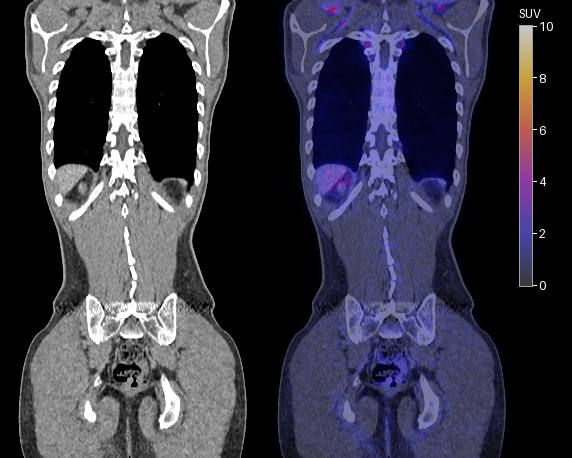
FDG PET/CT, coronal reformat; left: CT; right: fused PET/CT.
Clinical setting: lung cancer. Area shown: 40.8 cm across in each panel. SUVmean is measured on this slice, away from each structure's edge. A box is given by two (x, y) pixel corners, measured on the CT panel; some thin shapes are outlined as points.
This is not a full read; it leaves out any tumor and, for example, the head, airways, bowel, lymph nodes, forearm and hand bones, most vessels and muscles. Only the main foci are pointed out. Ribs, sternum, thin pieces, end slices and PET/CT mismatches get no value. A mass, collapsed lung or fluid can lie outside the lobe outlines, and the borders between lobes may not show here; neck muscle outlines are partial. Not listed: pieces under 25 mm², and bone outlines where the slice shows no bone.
The plane lies in the back part of the trunk.
Structures:
- Right kidney: (79, 184)-(82, 190)
- Liver: (57, 165)-(86, 192); SUVmean 2.6
- Left lower lobe: (137, 49)-(197, 181); SUVmean 0.7
- Right lower lobe: (54, 58)-(110, 170); SUVmean 0.9
- Left upper lobe: (147, 34)-(187, 57); SUVmean 0.5
- Right upper lobe: (61, 39)-(105, 72); SUVmean 0.8
- Spleen: (180, 180)-(186, 185)
- Left deep back muscles: (127, 175)-(175, 312) and (129, 6)-(150, 31); SUVmean 0.8
- Right deep back muscles: (75, 188)-(129, 312) and (102, 8)-(123, 33); SUVmean 0.8
- Left gluteus maximus: (141, 315)-(232, 457); SUVmean 0.7
- Right gluteus maximus: (32, 312)-(116, 457); SUVmean 0.7
- Left gluteus medius: (178, 300)-(193, 335)
- Right gluteus medius: (78, 315)-(80, 320)
- Left ilium: (157, 293)-(175, 344); SUVmean 1.3
- Left ischium: (158, 375)-(179, 429); SUVmean 1.0
- Right ilium: (86, 295)-(103, 342); SUVmean 1.1
- Right ischium: (84, 400)-(94, 421)
- Right hip bone: (94, 379)-(97, 386)
- Sacrum: outline (131, 302) (134, 302) (136, 312) (144, 313) (147, 319) (152, 315) (156, 319) (161, 328) (159, 332) (160, 342) (155, 341) (147, 333) (139, 317) (132, 312) (124, 317) (118, 329) (110, 337) (101, 341) (100, 327) (106, 322) (106, 319) (108, 317) (116, 317) (117, 313) (126, 312) (127, 306) and (120, 325)-(141, 337); SUVmean 1.3
- Left scapula: outline (221, 0) (227, 0) (228, 5) (208, 34) (206, 50) (209, 72) (207, 74) (205, 36) (201, 31) (191, 29) (190, 24) (201, 30) (209, 28) (218, 14); SUVmean 0.8
- Right scapula: outline (33, 13) (45, 34) (55, 32) (64, 26) (62, 31) (54, 33) (47, 39) (43, 70) (42, 60) (45, 53) (45, 43) (42, 36) (32, 29) (31, 17)
- Vertebrae (parts of 16 levels): (124, 11)-(127, 20) and (122, 23)-(130, 33) and (105, 30)-(144, 44) and (114, 45)-(119, 67) and (129, 45)-(134, 67) and (113, 68)-(135, 83) and (113, 84)-(134, 100) and (111, 101)-(135, 117) and (111, 118)-(133, 132) and (111, 135)-(115, 145) and (128, 135)-(132, 145) and (108, 150)-(138, 179) and (108, 176)-(113, 185) and (132, 176)-(135, 181) and (116, 182)-(127, 196) and (109, 193)-(113, 200) and (135, 193)-(137, 198) and (122, 203)-(126, 217) and (125, 227)-(127, 243) and (127, 246)-(133, 264) and (130, 267)-(136, 279) and (129, 282)-(135, 296); SUVmean 2.0
- Right ribs: (89, 32)-(104, 40) and (61, 38)-(81, 52) and (105, 47)-(114, 55) and (53, 62)-(63, 74) and (111, 62)-(114, 72) and (49, 81)-(56, 93) and (48, 98)-(55, 110) and (47, 118)-(53, 132) and (106, 131)-(110, 140) and (46, 141)-(52, 153) and (101, 154)-(107, 164) and (48, 163)-(54, 177) and outline (101, 182) (102, 185) (100, 189) (83, 211) (79, 215) (69, 219) (69, 216) (73, 212) (88, 202) (92, 191) and (55, 195)-(60, 204)
- Left ribs: (145, 30)-(157, 37) and (179, 38)-(193, 50) and (135, 47)-(141, 55) and (192, 62)-(200, 74) and (134, 62)-(137, 72) and (196, 83)-(203, 95) and (197, 103)-(203, 115) and (198, 122)-(201, 136) and (133, 130)-(138, 140) and (197, 145)-(201, 157) and (138, 152)-(145, 160) and (194, 169)-(199, 183) and (153, 193)-(171, 209) and (186, 195)-(191, 205)
Focal uptake in the lower neck or upper chest, right of the midline, at (68, 8)-(77, 12): peak SUV 5.0 in this picture.